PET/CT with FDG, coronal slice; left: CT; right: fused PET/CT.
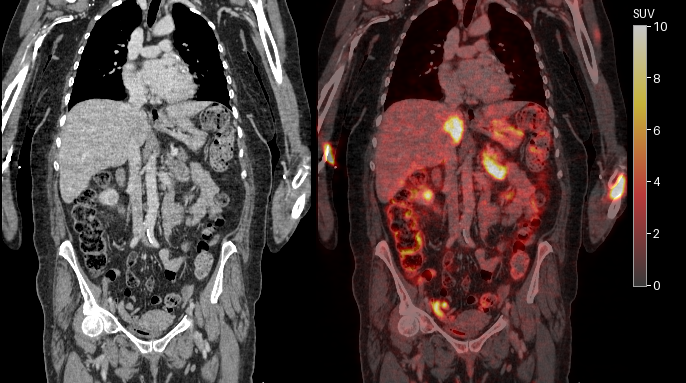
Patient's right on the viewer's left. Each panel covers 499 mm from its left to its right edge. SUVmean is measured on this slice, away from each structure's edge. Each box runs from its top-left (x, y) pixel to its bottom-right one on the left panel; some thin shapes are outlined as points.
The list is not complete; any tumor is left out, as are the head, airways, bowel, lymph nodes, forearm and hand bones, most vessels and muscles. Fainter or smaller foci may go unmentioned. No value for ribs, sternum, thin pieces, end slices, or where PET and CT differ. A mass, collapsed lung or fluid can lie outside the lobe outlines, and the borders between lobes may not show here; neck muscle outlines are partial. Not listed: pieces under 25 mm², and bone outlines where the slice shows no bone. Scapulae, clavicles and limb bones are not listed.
The plane lies in the middle of the trunk.
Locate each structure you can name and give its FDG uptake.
| Structure | Location | Uptake |
|---|---|---|
| right kidney | (99, 189) to (117, 204) | SUVmean about 6.4, well above the liver |
| liver | (59, 99) to (147, 202) and (165, 101) to (207, 118) | SUVmean about 2.0 outside the foci |
| left lower lobe | (221, 102) to (229, 107) and (197, 98) to (208, 100) | - |
| right lower lobe | (68, 84) to (125, 107) | SUVmean about 0.6, well below the liver |
| right middle lobe | (69, 57) to (125, 101) | SUVmean about 0.6, well below the liver |
| left upper lobe | (172, 3) to (228, 101) | SUVmean about 0.6, well below the liver |
| right upper lobe | (80, 0) to (140, 62) | SUVmean about 0.5, well below the liver |
| pancreas | (169, 152) to (187, 166) | - |
| stomach | (155, 117) to (206, 150) | SUVmean about 3.5; in or next to it: peak SUV 6.4 in this picture |
| myocardium | outline (176, 63) (187, 67) (193, 77) (195, 88) (189, 97) (184, 100) (169, 103) (163, 99) (164, 96) (175, 96) (185, 88) (185, 78) (174, 68) | SUVmean about 1.4, below the liver |
| left atrium | (141, 57) to (173, 95) | SUVmean about 1.2, below the liver |
| right atrium | (122, 64) to (145, 94) | SUVmean about 1.1, below the liver |
| left ventricle | (164, 69) to (184, 96) | SUVmean about 1.6, below the liver |
| aorta | (144, 155) to (158, 225) and (152, 19) to (173, 35) | SUVmean about 1.8, similar to the liver |
| left iliac or femoral artery | (147, 226) to (157, 246) and (190, 302) to (194, 308) | - |
| right iliac or femoral artery | outline (143, 226) (146, 226) (146, 228) (142, 235) (139, 237) (133, 246) (130, 246) (131, 239) (139, 232) (141, 227) and (108, 297) to (111, 303) | - |
| left iliac or femoral vein | (185, 307) to (192, 318) and (143, 236) to (147, 243) | - |
| right iliac or femoral vein | (110, 304) to (114, 312) | - |
| inferior vena cava | (127, 139) to (142, 229) and (127, 92) to (145, 122) | SUVmean about 1.7, similar to the liver |
| portal and splenic vein | (171, 149) to (177, 156) and (105, 143) to (109, 146) | - |
| pulmonary artery | (140, 39) to (170, 56) | SUVmean about 1.5, below the liver |
| left gluteus medius | (230, 259) to (240, 303) | SUVmean about 0.8 |
| right gluteus medius | (54, 269) to (68, 316) | SUVmean about 0.8 |
| left gluteus minimus | (220, 269) to (231, 311) | SUVmean about 0.8 |
| right gluteus minimus | (65, 266) to (79, 318) | SUVmean about 0.7 |
| left iliopsoas | (196, 261) to (221, 339) | SUVmean about 0.9 |
| right iliopsoas | outline (80, 270) (94, 284) (99, 287) (104, 286) (107, 302) (105, 308) (97, 305) and (77, 336) to (95, 352) | SUVmean about 0.9 |
| left hip bone | outline (227, 241) (234, 245) (235, 251) (229, 254) (223, 264) (221, 290) (213, 303) (211, 295) (218, 277) (222, 245) and outline (185, 316) (184, 318) (189, 321) (187, 327) (175, 333) (162, 350) (155, 351) (154, 341) (167, 334) | SUVmean about 1.6 |
| right hip bone | outline (63, 241) (69, 242) (76, 268) (91, 293) (95, 305) (114, 316) (130, 334) (141, 340) (149, 341) (151, 350) (141, 351) (123, 331) (106, 331) (95, 316) (88, 316) (83, 313) (84, 297) (80, 290) (77, 274) (68, 260) (59, 253) | SUVmean about 1.5 |
| right ribs | (112, 0) to (121, 6) and (94, 15) to (100, 19) and (84, 33) to (89, 38) and (77, 47) to (82, 53) and (74, 61) to (78, 69) and (68, 77) to (73, 86) and (65, 94) to (69, 103) and (60, 116) to (64, 125) and (56, 137) to (59, 146) and (53, 162) to (58, 169) | - |
| left ribs | (190, 9) to (199, 13) and (208, 21) to (213, 28) and (218, 44) to (221, 51) and (222, 61) to (226, 68) and (227, 76) to (229, 83) and (229, 89) to (232, 97) and (232, 106) to (236, 118) and (237, 126) to (241, 136) and (240, 149) to (242, 156) and (242, 171) to (246, 176) | - |
Increased uptake in or close to the right kidney lies at (93, 185) to (115, 200); peak SUV 9.4 in this picture.
There is a focus of increased uptake at the level of the abdomen, 25 cm left of the midline (peak over SUV 10, where the scale ends), at (292, 174) to (309, 200). Focal uptake in the liver, at (126, 114) to (146, 143): peak over SUV 10, where the scale ends. Focal uptake at the level of the abdomen, 21 cm right of the midline, at (7, 143) to (18, 163): peak over SUV 10, where the scale ends. Focal uptake over the liver, at (83, 179) to (87, 184): peak SUV 4.7 in this picture.
There is also increased uptake at (214, 146) to (224, 153) (peak SUV 5.6 in this picture), outside the named organs. Uptake is also increased at (165, 149) to (192, 179), (83, 231) to (105, 258), (114, 300) to (131, 316), (88, 209) to (100, 228) and (188, 191) to (197, 199) (brightest of these: peak over SUV 10, where the scale ends).